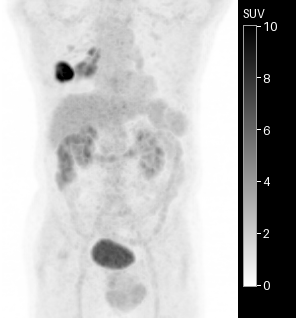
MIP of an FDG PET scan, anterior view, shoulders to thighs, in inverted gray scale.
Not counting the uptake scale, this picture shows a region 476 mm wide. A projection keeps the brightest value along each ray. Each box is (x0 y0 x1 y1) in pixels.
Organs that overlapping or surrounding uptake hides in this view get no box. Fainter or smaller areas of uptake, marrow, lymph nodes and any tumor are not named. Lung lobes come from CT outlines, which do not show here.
| Structure | Location | Uptake |
|---|---|---|
| liver | (47 94 145 159) | projected value about SUV 2.6 |
| spleen | (142 100 186 137) | projected value about SUV 2.2 |
| right kidney | (61 116 101 177) | peak SUV 4.9 in this picture |
| left kidney | (130 122 167 183) | peak SUV 4.9 in this picture |
| urinary bladder | (90 238 135 270) | peak SUV 7.2 in this picture |
Focal uptake in the right lung field, in or next to the right middle lobe, at (54 61 74 84): peak above SUV 10, the top of the scale. An area of increased uptake lies in the chest, right of the midline, covering (74 49 101 78); peak SUV 6.3 in this picture.
There is also increased uptake at (58 145 72 182) and (83 136 92 159) on this projection (brightest of these: peak SUV 5.8 in this picture).